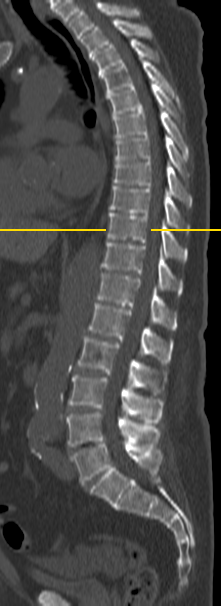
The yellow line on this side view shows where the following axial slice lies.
The line runs through the body of T10.
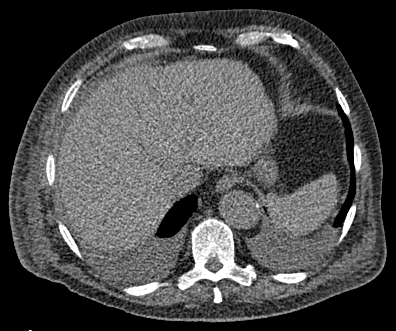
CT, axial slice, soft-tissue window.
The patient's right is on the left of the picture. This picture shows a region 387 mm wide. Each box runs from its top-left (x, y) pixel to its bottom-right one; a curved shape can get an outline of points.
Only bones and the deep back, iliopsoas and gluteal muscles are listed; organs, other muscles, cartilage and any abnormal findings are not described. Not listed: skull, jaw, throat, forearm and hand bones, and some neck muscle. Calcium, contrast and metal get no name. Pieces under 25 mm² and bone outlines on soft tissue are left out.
The part of T9 is at (214, 287) to (221, 301). T10 vertebra at (179, 219) to (250, 289). Left 7th rib at (336, 88) to (349, 115). Left 8th rib: (355, 147) to (360, 170). Left 9th rib at (338, 207) to (355, 243). Left 10th rib: (273, 273) to (304, 283) and (247, 267) to (254, 276). Right 7th rib: (62, 82) to (78, 112). The right 8th rib is at (47, 156) to (53, 184). The right 9th rib is at (59, 225) to (81, 257). The right 10th rib is at (125, 282) to (167, 294). The sternum is at (202, 46) to (212, 49). The left deep back muscles are at (222, 282) to (275, 303). The right deep back muscles are at (158, 282) to (210, 303).